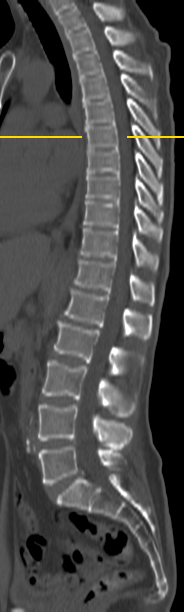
Sagittal CT along the spine; the yellow line, broken over the vertebra, marks the level of the next picture.
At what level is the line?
The line crosses the T7 vertebral body.
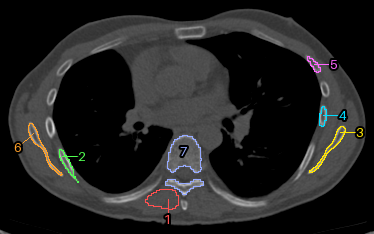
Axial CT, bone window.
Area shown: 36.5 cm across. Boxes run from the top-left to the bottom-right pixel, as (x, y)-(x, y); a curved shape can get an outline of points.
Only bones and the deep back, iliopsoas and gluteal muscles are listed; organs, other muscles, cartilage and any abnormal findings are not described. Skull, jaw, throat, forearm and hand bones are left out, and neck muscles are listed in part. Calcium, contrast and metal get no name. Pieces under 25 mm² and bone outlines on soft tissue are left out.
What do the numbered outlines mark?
1: right deep back muscles
2: right 7th rib
3: left scapula
4: left 6th rib
5: left 4th rib
6: right scapula
7: T7 vertebra
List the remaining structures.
Part of T6: (181, 199)-(186, 209)
Left 3rd rib: (254, 30)-(283, 46)
Left 5th rib: (321, 82)-(329, 97)
Left 7th rib: (294, 144)-(313, 180)
Left 8th rib: (210, 182)-(264, 205)
Right 3rd rib: (90, 39)-(120, 54)
Right 4th rib: (56, 59)-(70, 75)
Right 5th rib: (47, 89)-(55, 105)
Right 6th rib: (45, 118)-(55, 138)
Right 8th rib: (105, 182)-(157, 202)
Sternum: (175, 25)-(205, 38)
Left deep back muscles: (190, 190)-(226, 212)